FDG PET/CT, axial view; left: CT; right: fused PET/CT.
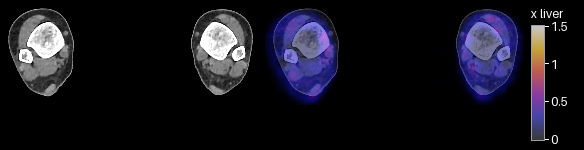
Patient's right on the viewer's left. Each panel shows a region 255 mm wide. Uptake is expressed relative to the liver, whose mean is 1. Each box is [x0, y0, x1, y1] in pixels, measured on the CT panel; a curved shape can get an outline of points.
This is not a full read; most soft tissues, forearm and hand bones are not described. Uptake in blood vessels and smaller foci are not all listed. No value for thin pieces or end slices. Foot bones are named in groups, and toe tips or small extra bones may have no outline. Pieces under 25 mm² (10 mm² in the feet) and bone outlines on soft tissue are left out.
Lower legs.
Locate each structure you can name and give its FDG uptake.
On this slice:
Left fibula: [231, 45, 244, 61]
Right fibula: [19, 48, 32, 63]
Left tibia: [201, 22, 237, 61]; about 0.1 x liver
Right tibia: [27, 22, 65, 60]; about 0.2 x liver